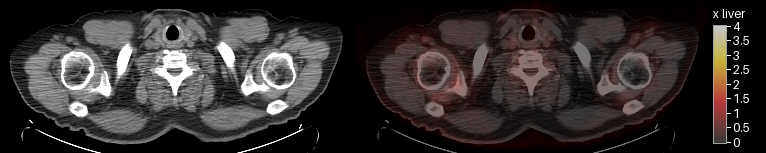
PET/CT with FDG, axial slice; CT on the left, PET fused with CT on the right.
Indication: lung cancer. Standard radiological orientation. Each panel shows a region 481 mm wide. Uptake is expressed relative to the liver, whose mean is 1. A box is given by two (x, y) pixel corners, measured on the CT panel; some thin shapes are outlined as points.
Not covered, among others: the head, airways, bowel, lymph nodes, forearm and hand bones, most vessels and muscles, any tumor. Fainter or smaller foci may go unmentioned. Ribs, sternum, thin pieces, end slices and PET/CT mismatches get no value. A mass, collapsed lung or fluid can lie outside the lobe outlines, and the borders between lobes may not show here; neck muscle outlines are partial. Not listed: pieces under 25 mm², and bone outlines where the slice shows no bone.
The slice passes through the lower neck.
| Structure | Location | Uptake |
|---|---|---|
| left lobe of the thyroid | (184, 30)-(190, 40) | - |
| right lobe of the thyroid | (155, 31)-(161, 43) | - |
| left paraspinal muscles (part) | (180, 80)-(199, 105) | about 0.1 x liver |
| right paraspinal muscles (part) | (148, 80)-(168, 103) | about 0.1 x liver |
| left clavicle | (219, 43)-(233, 68) | - |
| right clavicle | (117, 46)-(130, 76) | - |
| left humerus | (261, 53)-(295, 89) | about 0.1 x liver |
| right humerus | (61, 52)-(93, 89) | about 0.2 x liver |
| left scapula | (242, 74)-(271, 94) and (268, 99)-(286, 113) | about 0.2 x liver |
| right scapula | (83, 73)-(111, 95) and (69, 101)-(86, 115) | about 0.3 x liver |
| cervical vertebrae (parts of two levels) | (163, 51)-(184, 64) and outline (184, 58) (188, 67) (197, 66) (198, 69) (193, 70) (181, 80) (174, 94) (168, 80) (151, 69) (163, 68) (164, 61) (175, 65) | - |